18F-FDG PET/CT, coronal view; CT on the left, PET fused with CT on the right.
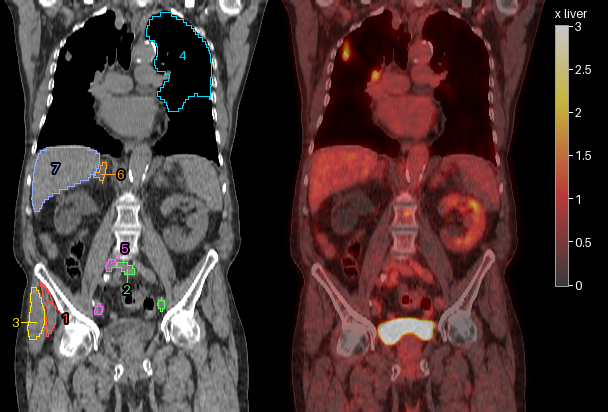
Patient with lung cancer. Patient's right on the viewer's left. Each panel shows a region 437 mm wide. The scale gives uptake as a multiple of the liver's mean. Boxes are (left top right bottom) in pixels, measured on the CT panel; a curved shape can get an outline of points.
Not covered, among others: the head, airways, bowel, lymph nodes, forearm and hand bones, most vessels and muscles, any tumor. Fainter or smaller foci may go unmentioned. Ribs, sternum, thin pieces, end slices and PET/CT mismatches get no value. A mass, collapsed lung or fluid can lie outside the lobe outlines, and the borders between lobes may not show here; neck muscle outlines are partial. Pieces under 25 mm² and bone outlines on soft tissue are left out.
The plane lies in the middle of the trunk.
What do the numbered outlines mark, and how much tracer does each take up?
1: right gluteus minimus, mean uptake 0.4 times the liver's
2: left iliac or femoral vein
3: right gluteus medius, mean uptake 0.4 times the liver's
4: left upper lobe, mean uptake 0.2 times the liver's
5: right iliac or femoral vein
6: right adrenal gland
7: liver, here 1.0 times the whole liver's mean
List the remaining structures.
Left adrenal gland: (154 172 165 186)
Urinary bladder: (104 318 153 342); peak over 3 x liver, where the scale ends
Left kidney: (160 194 208 252); mean uptake 1.0 times the liver's
Right kidney: (55 194 90 227)
Left lower lobe: (155 94 219 164); mean uptake 0.2 times the liver's
Right lower lobe: (38 122 120 155); mean uptake 0.2 times the liver's
Right middle lobe: (43 78 93 127); mean uptake 0.2 times the liver's
Right upper lobe: (55 12 124 80); mean uptake 0.3 times the liver's
Spleen: (166 156 221 211); mean uptake 0.7 times the liver's
Stomach: (163 162 170 171)
Left atrium: (102 97 154 136); mean uptake 0.8 times the liver's
Aorta: (129 144 151 183) and (135 41 153 61); mean uptake 0.8 times the liver's
Left iliac artery: (132 259 154 280)
Right iliac artery: (100 275 110 283) and (92 300 97 305) and (113 272 118 277)
Pulmonary artery: (102 75 131 93) and (135 69 153 83); mean uptake 0.8 times the liver's
Left gluteus medius: (213 268 225 317); mean uptake 0.4 times the liver's
Left gluteus minimus: (201 275 215 324); mean uptake 0.3 times the liver's
Left iliopsoas: outline 148,225 151,225 152,230 161,240 162,246 170,259 175,280 179,284 190,274 199,259 205,256 200,274 194,278 177,305 173,305 172,308 167,308 165,305 165,287 157,272 154,271 149,258 145,239 145,231 and (193 334 207 367); mean uptake 0.3 times the liver's
Right iliopsoas: outline 107,212 110,212 108,252 98,283 90,297 89,317 84,317 83,314 79,314 75,306 69,302 64,293 56,286 53,278 58,278 73,293 77,293 81,289 94,237 and (59 362 70 377); mean uptake 0.5 times the liver's
Left ilium and acetabulum: outline 210,250 214,250 216,253 217,261 204,278 200,296 197,297 194,303 193,314 191,317 188,317 187,314 185,317 180,317 176,324 169,328 169,339 165,339 161,330 163,318 174,306 182,302 185,293 188,292 202,271 206,256; mean uptake 0.3 times the liver's
Left pubic bone: (143 359 151 374)
Right ilium and acetabulum: outline 38,262 44,265 52,283 58,287 62,296 68,300 72,308 76,309 80,315 84,315 85,318 89,318 96,325 99,331 97,349 94,349 94,340 89,339 85,333 78,333 77,330 66,330 63,315 56,305 53,293 35,274 34,268; mean uptake 0.5 times the liver's
Right inferior pubic (ischiopubic) ramus: (114 365 122 380)
Left clavicle: (185 0 193 5)
Right clavicle: (85 0 92 2)
Left femur: (171 315 200 342); mean uptake 0.1 times the liver's
Right femur: (59 328 91 355); mean uptake 0.2 times the liver's
Left humerus: (220 0 240 15); mean uptake 0.2 times the liver's
Right humerus: (40 0 55 5)
Vertebrae (parts of four levels): (140 3 144 5) and (120 194 133 202) and (116 206 139 227) and (115 231 139 249); mean uptake 0.8 times the liver's
Right ribs: (94 6 105 15) and (73 22 82 30) and (60 41 65 46) and (54 50 58 58) and (51 66 55 74) and (49 81 53 90) and (48 94 52 105) and (40 115 44 127) and (31 140 36 152) and (27 178 29 183)
Left ribs: (171 9 182 18) and (195 28 204 36) and (208 44 213 49) and (212 59 216 68) and (212 78 216 86) and (211 94 215 102) and (212 109 216 121) and (216 131 219 143) and (219 156 222 164) and (222 184 225 193)
A focus of increased uptake lies in the right lung field, in or next to the right upper lobe, at (66 41 72 58); peak uptake 2.4 times the liver's mean. Focal uptake in the chest, right of the midline, next to the right upper lobe, at (95 72 101 80): peak uptake 2.0 times the liver's mean.